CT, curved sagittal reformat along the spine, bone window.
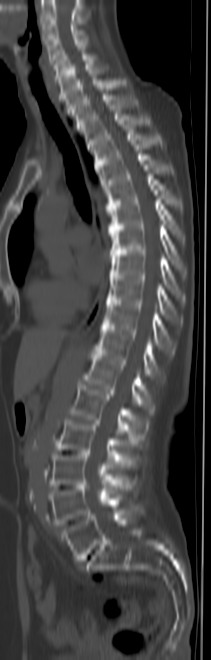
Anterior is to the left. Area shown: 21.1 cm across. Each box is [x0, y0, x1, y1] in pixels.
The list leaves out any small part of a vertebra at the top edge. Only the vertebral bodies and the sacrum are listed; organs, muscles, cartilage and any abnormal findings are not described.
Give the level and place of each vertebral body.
The C2 vertebra is at [40, 0, 56, 24] (only partly shown). C3: [42, 24, 58, 40]. The C4 vertebra is at [48, 43, 62, 59]. C5: [55, 59, 72, 74]. C6 at [60, 75, 76, 91]. C7: [66, 88, 83, 106]. T1 at [74, 103, 94, 124]. T2: [82, 120, 103, 144]. The T3 vertebra is at [95, 140, 115, 161]. T4: [101, 160, 128, 184]. The T5 vertebra is at [108, 180, 135, 204]. The T6 vertebra is at [115, 205, 141, 224]. T7: [117, 229, 144, 249]. T8: [112, 250, 144, 274]. The T9 vertebra is at [113, 280, 143, 301]. T10: [108, 300, 138, 329]. T11 at [101, 330, 132, 359]. The T12 vertebra is at [90, 360, 121, 389]. L1: [72, 389, 107, 419]. The L2 vertebra is at [56, 420, 94, 454]. L3 at [53, 455, 86, 484]. L4 at [52, 489, 87, 524]. L5 at [66, 519, 101, 559]. Sacrum and coccyx at [87, 530, 187, 649].